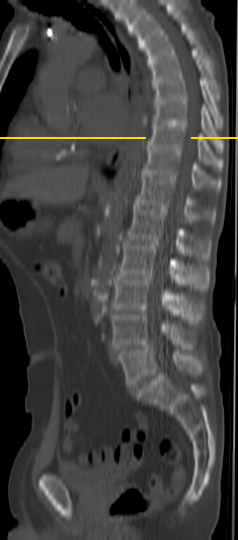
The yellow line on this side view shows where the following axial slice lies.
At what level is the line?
Level: T10.
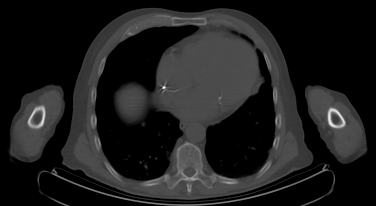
Transverse CT slice, bone window.
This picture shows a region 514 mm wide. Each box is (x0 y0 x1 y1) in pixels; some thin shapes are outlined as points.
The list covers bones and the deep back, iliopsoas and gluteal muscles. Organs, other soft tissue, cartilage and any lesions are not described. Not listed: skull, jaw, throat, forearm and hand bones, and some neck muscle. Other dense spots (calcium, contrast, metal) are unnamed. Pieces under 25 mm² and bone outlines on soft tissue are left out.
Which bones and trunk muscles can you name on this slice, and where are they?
| Structure | Location |
|---|---|
| part of T9 | (187 183 191 191) |
| T10 vertebra | (167 143 213 188) |
| left 5th rib | (264 53 271 70) |
| left 6th rib | (273 88 276 103) |
| left 7th rib | (275 114 280 127) |
| left 8th rib | (273 136 279 149) |
| left 9th rib | (257 161 270 177) |
| left 10th rib | (213 174 238 183) |
| right 4th rib | (122 30 130 38) |
| right 5th rib | (98 57 104 75) |
| right 6th rib | (91 88 95 103) |
| right 7th rib | (91 115 95 128) |
| right 8th rib | (94 136 100 150) |
| right 9th rib | (105 162 121 181) |
| right 10th rib | (141 174 170 185) |
| sternum | (170 17 207 25) |
| left humerus | (327 107 345 128) |
| right humerus | (27 105 45 129) |
| left deep back muscles | (193 183 226 195) |
| right deep back muscles | (154 183 185 194) |